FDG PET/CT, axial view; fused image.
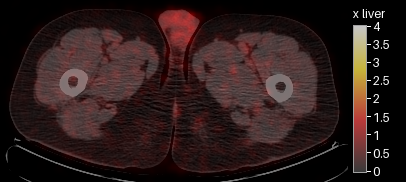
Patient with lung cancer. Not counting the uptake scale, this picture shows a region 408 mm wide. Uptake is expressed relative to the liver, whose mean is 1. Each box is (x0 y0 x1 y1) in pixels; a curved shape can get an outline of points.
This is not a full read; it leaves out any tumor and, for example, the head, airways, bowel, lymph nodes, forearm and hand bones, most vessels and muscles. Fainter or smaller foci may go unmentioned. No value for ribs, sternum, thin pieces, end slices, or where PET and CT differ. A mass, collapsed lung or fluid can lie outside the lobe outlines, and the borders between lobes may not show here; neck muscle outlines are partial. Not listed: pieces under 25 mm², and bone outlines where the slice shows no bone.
Upper thighs.
Left gluteus maximus, (249 110 289 141), mean uptake 0.2 times the liver's. The right gluteus maximus is at (60 104 99 136), mean uptake 0.3 times the liver's. Left femur, (266 74 292 101), mean uptake 0.1 times the liver's. Right femur (59 68 87 96): mean uptake 0.3 times the liver's.